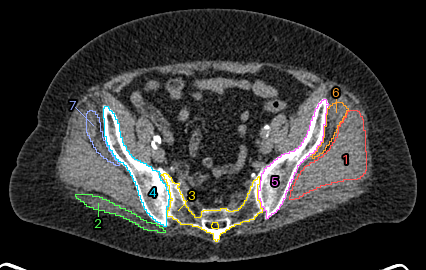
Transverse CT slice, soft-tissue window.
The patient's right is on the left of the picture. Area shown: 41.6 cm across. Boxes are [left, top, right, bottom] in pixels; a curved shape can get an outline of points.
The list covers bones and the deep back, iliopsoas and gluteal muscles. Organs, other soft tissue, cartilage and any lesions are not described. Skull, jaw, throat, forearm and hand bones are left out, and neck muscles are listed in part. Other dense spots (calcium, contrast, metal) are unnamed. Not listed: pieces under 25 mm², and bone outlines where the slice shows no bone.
The slice passes through the pelvis.
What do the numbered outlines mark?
1: left gluteus medius
2: right gluteus maximus
3: sacrum
4: right ilium
5: left ilium
6: left gluteus minimus
7: right gluteus minimus
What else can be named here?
Left deep back muscles: [238, 227, 246, 232]
Right deep back muscles: [186, 227, 206, 236]
Left gluteus maximus: outline 344,188 356,191 353,198 292,219 282,226 270,227 273,219 298,203
Right gluteus medius: [58, 116, 139, 207]
Left iliopsoas: [270, 88, 323, 152]
Right iliopsoas: [104, 96, 152, 161]